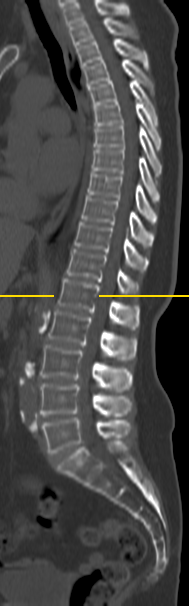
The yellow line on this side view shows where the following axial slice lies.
The slice is at L1.
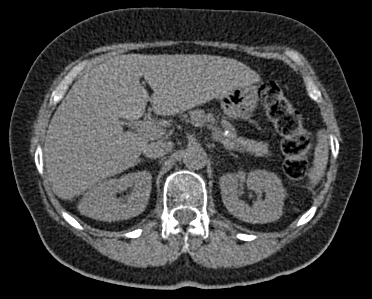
Axial CT, soft-tissue window.
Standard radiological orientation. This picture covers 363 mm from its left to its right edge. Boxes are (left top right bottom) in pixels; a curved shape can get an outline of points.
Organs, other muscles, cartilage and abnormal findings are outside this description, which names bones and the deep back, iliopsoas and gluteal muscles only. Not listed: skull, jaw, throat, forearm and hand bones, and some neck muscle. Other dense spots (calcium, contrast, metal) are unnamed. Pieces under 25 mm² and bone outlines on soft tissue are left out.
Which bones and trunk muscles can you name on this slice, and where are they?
Part of T12: (190 229 198 233). The L1 vertebra is at (162 171 209 238). The left 9th rib is at (310 92 320 99). Left 10th rib: (330 136 338 156). The left 11th rib is at (298 206 315 224). Left 12th rib: (238 234 255 239). Right 10th rib: (36 146 41 171). The right 11th rib is at (62 212 80 227). Right 12th rib: (125 229 141 237). Left deep back muscles: (193 229 270 265). The right deep back muscles are at (101 232 178 264).